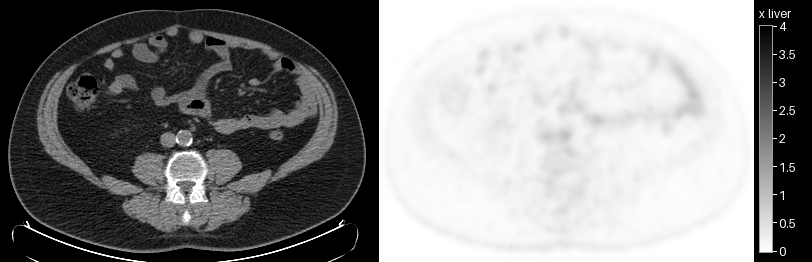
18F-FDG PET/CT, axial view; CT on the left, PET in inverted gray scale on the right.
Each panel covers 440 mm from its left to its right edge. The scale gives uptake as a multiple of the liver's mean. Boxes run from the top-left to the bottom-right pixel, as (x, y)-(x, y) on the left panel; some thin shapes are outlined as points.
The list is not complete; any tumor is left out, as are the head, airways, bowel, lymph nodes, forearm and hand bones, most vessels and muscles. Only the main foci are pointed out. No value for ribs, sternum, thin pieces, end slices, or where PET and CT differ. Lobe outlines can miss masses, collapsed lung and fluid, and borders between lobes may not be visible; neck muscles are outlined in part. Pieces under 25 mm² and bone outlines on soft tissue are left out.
Abdominal level.
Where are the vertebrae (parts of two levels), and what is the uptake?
At (165, 152)-(207, 201) and (173, 192)-(183, 202) and (189, 192)-(200, 202) and (184, 213)-(189, 221); mean uptake 0.4 times the liver's.
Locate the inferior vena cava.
At (160, 132)-(175, 146).
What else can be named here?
Left psoas: (207, 150)-(238, 182); mean uptake 0.2 times the liver's
Right deep back muscles: (125, 196)-(180, 230); mean uptake 0.2 times the liver's
Left deep back muscles: (193, 192)-(245, 228); mean uptake 0.2 times the liver's
Aorta: (176, 129)-(192, 145); mean uptake 0.8 times the liver's
Right psoas: (136, 154)-(163, 185); mean uptake 0.2 times the liver's